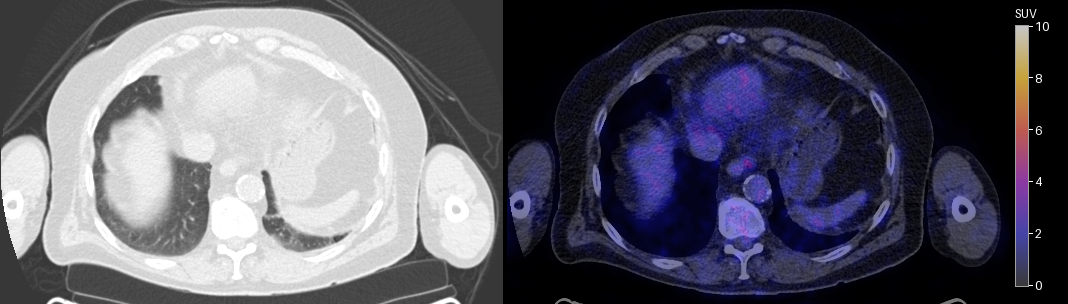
18F-FDG PET/CT, axial view (lung window); CT on the left, PET fused with CT on the right.
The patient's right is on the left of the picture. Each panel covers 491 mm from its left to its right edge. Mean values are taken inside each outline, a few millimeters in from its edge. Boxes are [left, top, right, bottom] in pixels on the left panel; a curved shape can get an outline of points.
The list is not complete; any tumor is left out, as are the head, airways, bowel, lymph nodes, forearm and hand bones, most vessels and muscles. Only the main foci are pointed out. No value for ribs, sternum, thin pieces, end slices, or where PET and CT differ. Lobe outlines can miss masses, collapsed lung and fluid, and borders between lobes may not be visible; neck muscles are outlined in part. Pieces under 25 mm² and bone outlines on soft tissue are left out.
Level of the lung bases and upper abdomen.
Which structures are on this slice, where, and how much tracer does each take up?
The liver is at [124, 131, 162, 204] and [200, 68, 251, 101], SUVmean 1.9. The left lower lobe is at outline 263,169 270,174 277,210 289,225 315,235 347,232 344,238 313,250 297,251 283,247 263,225 268,210 261,174, SUVmean 0.8. The right lower lobe is at [94, 125, 211, 256], SUVmean 0.6. Right middle lobe, [97, 75, 163, 127], SUVmean 0.3. Spleen, [286, 191, 357, 225], SUVmean 1.6. Stomach [275, 114, 334, 201]: SUVmean 1.1. The right ventricle is at [238, 92, 268, 107]. Aorta [235, 175, 263, 202]: SUVmean 2.0. Inferior vena cava, [183, 132, 214, 161], SUVmean 1.9. Left deep back muscles, [243, 254, 300, 279], SUVmean 0.7. The right deep back muscles are at [181, 257, 231, 281], SUVmean 0.9. Left humerus [445, 195, 467, 221]: SUVmean 1.0. The right humerus is at [3, 190, 23, 217], SUVmean 1.1. Vertebra [212, 199, 256, 238] and outline 249,245 254,246 254,251 246,253 239,260 237,271 240,278 232,278 235,273 234,260 227,253 218,253 218,246 225,246 231,251 237,252: SUVmean 2.1. Right ribs: [123, 71, 133, 84] and [87, 109, 99, 134] and [86, 166, 93, 194] and [95, 220, 120, 250] and [146, 260, 174, 267]. The left ribs are at [328, 63, 342, 77] and [363, 92, 379, 118] and [380, 145, 387, 174] and [361, 200, 380, 230] and [303, 246, 342, 261].